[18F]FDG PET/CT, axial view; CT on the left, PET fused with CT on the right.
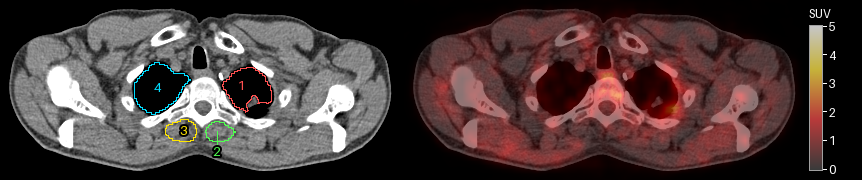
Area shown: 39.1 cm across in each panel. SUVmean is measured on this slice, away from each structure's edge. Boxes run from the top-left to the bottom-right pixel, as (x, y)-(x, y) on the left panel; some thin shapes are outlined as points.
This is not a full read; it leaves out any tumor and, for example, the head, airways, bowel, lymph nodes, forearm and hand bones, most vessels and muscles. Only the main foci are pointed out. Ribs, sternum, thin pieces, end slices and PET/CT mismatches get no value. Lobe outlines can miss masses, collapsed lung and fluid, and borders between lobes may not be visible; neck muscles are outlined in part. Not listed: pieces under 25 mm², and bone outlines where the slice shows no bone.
Level of the thoracic inlet.
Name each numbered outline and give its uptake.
1: left upper lobe, SUVmean 0.5
2: left deep back muscles, SUVmean 0.8
3: right deep back muscles, SUVmean 0.4
4: right upper lobe, SUVmean 0.5
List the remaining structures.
Left clavicle: (215, 33)-(244, 53); SUVmean 0.9
Right clavicle: (150, 26)-(184, 46); SUVmean 0.6
Left humerus: (339, 83)-(352, 91)
Right humerus: (46, 65)-(75, 93); SUVmean 0.5
Left scapula: (306, 85)-(354, 151); SUVmean 0.9
Right scapula: outline (72, 82) (76, 82) (81, 95) (103, 113) (103, 123) (95, 116) (80, 115) (73, 124) (72, 145) (66, 146) (59, 140) (58, 130) (72, 113) (67, 107) (56, 104) (51, 94) (62, 92); SUVmean 0.8
Vertebrae (parts of two levels): (191, 79)-(202, 86) and outline (209, 82) (215, 82) (218, 106) (235, 118) (235, 124) (211, 118) (202, 126) (188, 115) (175, 121) (168, 120) (174, 111) (189, 103) (192, 87) (207, 88); SUVmean 1.3
Right ribs: (128, 65)-(142, 81) and outline (185, 91) (187, 93) (185, 101) (173, 108) (162, 120) (150, 126) (142, 123) (143, 119) (166, 111) and (122, 98)-(133, 110)
Left ribs: (252, 62)-(271, 77) and (279, 90)-(290, 106) and outline (222, 92) (226, 101) (241, 116) (249, 119) (273, 121) (267, 126) (249, 126) (242, 117) (237, 118) (232, 110) (222, 104)